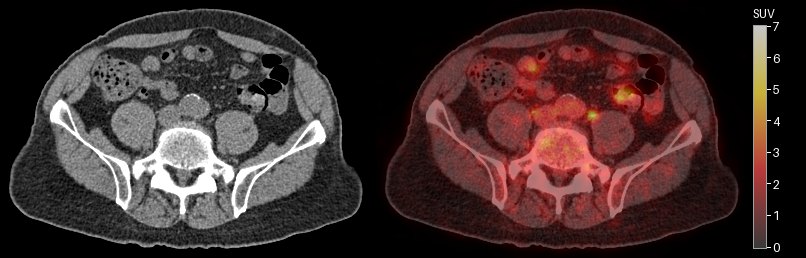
FDG PET/CT, axial view; left: CT; right: fused PET/CT.
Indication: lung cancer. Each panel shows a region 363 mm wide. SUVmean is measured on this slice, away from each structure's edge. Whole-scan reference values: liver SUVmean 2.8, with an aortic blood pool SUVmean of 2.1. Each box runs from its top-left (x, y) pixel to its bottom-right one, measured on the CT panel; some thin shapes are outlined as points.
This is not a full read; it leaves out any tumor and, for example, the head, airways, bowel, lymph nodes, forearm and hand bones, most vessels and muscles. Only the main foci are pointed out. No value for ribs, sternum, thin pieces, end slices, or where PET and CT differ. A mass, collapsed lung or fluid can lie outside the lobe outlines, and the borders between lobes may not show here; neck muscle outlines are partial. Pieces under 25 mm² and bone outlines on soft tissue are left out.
Pelvic level.
| Structure | Location | Uptake |
|---|---|---|
| left common iliac artery | (191, 98) to (210, 117) | SUVmean 2.6, similar to the liver |
| right common iliac artery | (179, 98) to (193, 112) | - |
| right common iliac vein | (159, 112) to (172, 125) | - |
| left deep back muscles | (190, 193) to (229, 226) | SUVmean 1.3 |
| right deep back muscles | (133, 186) to (176, 225) | SUVmean 1.2 |
| left gluteus medius | (251, 147) to (316, 203) | SUVmean 1.0 |
| right gluteus medius | (53, 126) to (113, 194) | SUVmean 1.0 |
| left psoas | (216, 112) to (255, 152) | SUVmean 1.3 |
| left iliacus | outline (299, 126) (304, 126) (303, 131) (292, 145) (267, 159) (250, 165) (245, 163) (270, 144) (283, 141) | SUVmean 0.9 |
| right psoas | (113, 103) to (153, 146) | SUVmean 1.5 |
| right iliacus | outline (74, 115) (88, 129) (99, 130) (121, 154) (106, 151) (83, 136) (77, 128) | SUVmean 0.8 |
| left ilium | outline (314, 120) (323, 127) (326, 135) (323, 142) (314, 142) (263, 171) (250, 187) (246, 208) (234, 216) (231, 195) (237, 173) (279, 157) (294, 145) | SUVmean 1.6 |
| right ilium | outline (60, 98) (69, 107) (73, 123) (83, 137) (106, 155) (126, 163) (130, 186) (126, 209) (116, 202) (116, 180) (110, 166) (72, 132) (51, 120) (51, 109) | SUVmean 1.5 |
| sacrum | (133, 164) to (142, 179) and (223, 170) to (233, 182) | - |
| vertebra | (136, 127) to (229, 174) and outline (163, 173) (169, 178) (170, 185) (179, 189) (195, 187) (201, 175) (213, 191) (188, 192) (182, 200) (184, 213) (180, 213) (179, 195) (154, 186) | SUVmean 2.7 |
Further areas of uptake in the abdomen or pelvis: (212, 111) to (220, 119); peak above SUV 7, the top of the scale.